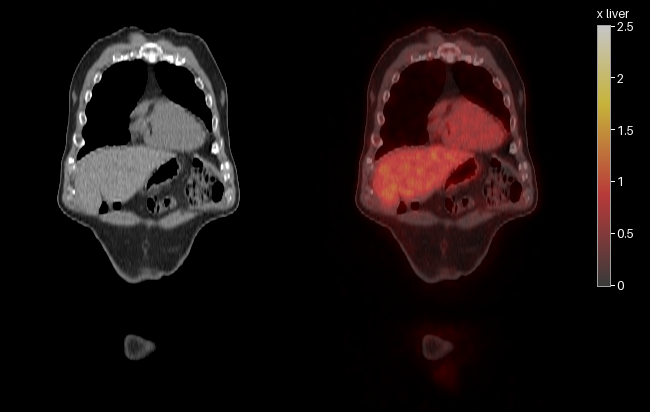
18F-FDG PET/CT, coronal reformat; left: CT; right: fused PET/CT.
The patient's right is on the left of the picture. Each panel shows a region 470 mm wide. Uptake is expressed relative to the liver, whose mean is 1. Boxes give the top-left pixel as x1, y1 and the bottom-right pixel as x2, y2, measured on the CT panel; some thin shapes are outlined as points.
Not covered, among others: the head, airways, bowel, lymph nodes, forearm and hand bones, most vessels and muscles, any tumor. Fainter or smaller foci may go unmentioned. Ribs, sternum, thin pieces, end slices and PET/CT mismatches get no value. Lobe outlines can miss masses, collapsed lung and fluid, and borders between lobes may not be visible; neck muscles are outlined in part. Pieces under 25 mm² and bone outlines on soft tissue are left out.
The plane lies in the front part of the trunk.
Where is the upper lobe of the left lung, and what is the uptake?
At x1=155 y1=62 x2=211 y2=127; about 0.2 x liver.
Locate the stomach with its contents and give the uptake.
At x1=139 y1=156 x2=180 y2=189; about 0.5 x liver.
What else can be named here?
Right ventricle: x1=140 y1=103 x2=202 y2=149; about 0.7 x liver
Left ribs: x1=195 y1=78 x2=202 y2=86 and x1=205 y1=97 x2=211 y2=105 and x1=212 y1=119 x2=217 y2=130 and x1=213 y1=140 x2=220 y2=149
Upper lobe of the right lung: x1=88 y1=59 x2=146 y2=105; about 0.2 x liver
Middle lobe of the right lung: x1=78 y1=106 x2=133 y2=155; about 0.2 x liver
Liver: x1=75 y1=147 x2=173 y2=214; mean uptake on this slice 0.9 times the whole liver's mean
Sternum: x1=139 y1=44 x2=162 y2=61
Right ribs: x1=95 y1=75 x2=100 y2=83 and x1=85 y1=91 x2=91 y2=102 and x1=79 y1=115 x2=86 y2=124 and x1=73 y1=134 x2=83 y2=143